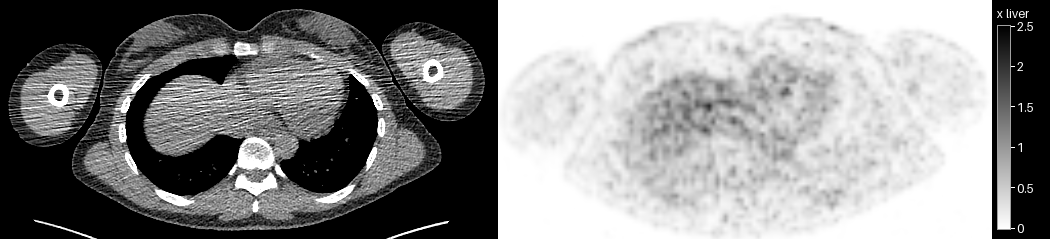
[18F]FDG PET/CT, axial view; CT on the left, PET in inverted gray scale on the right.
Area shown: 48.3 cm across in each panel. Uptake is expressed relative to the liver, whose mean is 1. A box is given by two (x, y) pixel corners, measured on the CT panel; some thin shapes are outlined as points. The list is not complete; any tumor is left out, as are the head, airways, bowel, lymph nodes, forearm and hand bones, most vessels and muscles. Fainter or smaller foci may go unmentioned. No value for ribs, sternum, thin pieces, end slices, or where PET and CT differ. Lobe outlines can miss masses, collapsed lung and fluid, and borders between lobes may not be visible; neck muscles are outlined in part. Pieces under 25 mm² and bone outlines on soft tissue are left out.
Level of the lung bases and upper abdomen.
Outlined structures:
Liver: (149, 78)-(232, 148); here 1.0 times the whole liver's mean
Left lower lobe: (281, 111)-(376, 193); mean uptake 0.3 times the liver's
Right lower lobe: (126, 94)-(241, 194); mean uptake 0.5 times the liver's
Right middle lobe: outline (224, 55) (232, 55) (235, 59) (218, 85) (206, 77) (185, 74) (167, 82) (155, 94) (136, 96) (145, 82) (182, 63); mean uptake 0.2 times the liver's
Left upper lobe: (344, 77)-(375, 114)
Myocardium: outline (320, 63) (339, 70) (343, 79) (342, 103) (325, 129) (313, 135) (297, 134) (283, 122) (278, 103) (297, 75) (310, 64); mean uptake 0.7 times the liver's
Right atrium: (240, 99)-(256, 114)
Left ventricle: (290, 69)-(337, 126); mean uptake 0.7 times the liver's
Right ventricle: (241, 58)-(311, 108); mean uptake 0.7 times the liver's
Aorta: (274, 135)-(298, 159); mean uptake 0.8 times the liver's
Inferior vena cava: (221, 118)-(250, 137); mean uptake 0.8 times the liver's
Left deep back muscles: (261, 192)-(308, 215); mean uptake 0.2 times the liver's
Right deep back muscles: (204, 190)-(251, 214); mean uptake 0.3 times the liver's
Left humerus: (423, 59)-(443, 82); mean uptake 0.2 times the liver's
Right humerus: (48, 83)-(68, 106); mean uptake 0.3 times the liver's
Sternum: (234, 43)-(255, 54)
Vertebrae (parts of three levels): (250, 138)-(266, 145) and (238, 149)-(273, 169) and (264, 175)-(274, 180) and (235, 178)-(276, 194) and (254, 201)-(257, 211)
Right ribs: (132, 75)-(148, 91) and (121, 98)-(129, 112) and (120, 124)-(125, 142) and (126, 153)-(137, 174) and (157, 190)-(193, 205)
Left ribs: (352, 72)-(368, 85) and (374, 95)-(382, 109) and (378, 119)-(383, 135) and (366, 147)-(376, 169) and (275, 166)-(283, 176) and (317, 186)-(353, 202)